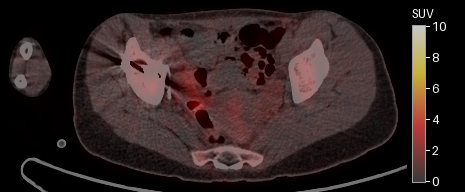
18F-FDG PET/CT, axial slice; fused image.
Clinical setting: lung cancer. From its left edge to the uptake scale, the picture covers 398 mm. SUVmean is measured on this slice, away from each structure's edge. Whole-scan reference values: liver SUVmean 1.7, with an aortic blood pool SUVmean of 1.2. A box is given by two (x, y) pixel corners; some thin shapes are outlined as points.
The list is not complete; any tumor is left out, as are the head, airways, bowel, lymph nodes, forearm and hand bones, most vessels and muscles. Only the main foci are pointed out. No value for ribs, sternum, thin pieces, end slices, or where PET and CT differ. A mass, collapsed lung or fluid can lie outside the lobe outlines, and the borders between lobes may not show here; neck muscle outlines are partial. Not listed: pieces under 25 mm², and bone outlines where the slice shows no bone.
The slice passes through the pelvis.
Anatomy and uptake:
Left external iliac or femoral artery: (284, 32)-(291, 40)
Right external iliac artery: (169, 38)-(174, 43)
Left external iliac or femoral vein: (279, 39)-(286, 51)
Right external iliac vein: (172, 45)-(178, 54)
Left gluteus maximus: outline (370, 85) (371, 101) (357, 120) (312, 141) (282, 160) (270, 158) (273, 144) (299, 122) (313, 113) (355, 98); mean SUV 0.5
Right gluteus maximus: outline (93, 93) (116, 109) (146, 119) (172, 133) (188, 150) (191, 163) (175, 160) (119, 135) (96, 111); mean SUV 0.5
Left gluteus medius: (316, 36)-(371, 108); mean SUV 0.5
Right gluteus medius: outline (95, 62) (121, 97) (140, 112) (115, 106) (93, 92); mean SUV 0.5
Left gluteus minimus: (318, 41)-(345, 95); mean SUV 0.6
Right gluteus minimus: (115, 73)-(134, 97) and (104, 33)-(115, 48)
Left iliopsoas muscle: (281, 16)-(326, 57); mean SUV 0.6
Right iliopsoas muscle: (130, 18)-(169, 61); mean SUV 0.7
Left iliac bone and acetabulum: (288, 40)-(329, 102); mean SUV 1.1
Right iliac bone: (121, 37)-(167, 105); mean SUV 1.1
Sacrum: (191, 147)-(262, 168); mean SUV 0.8